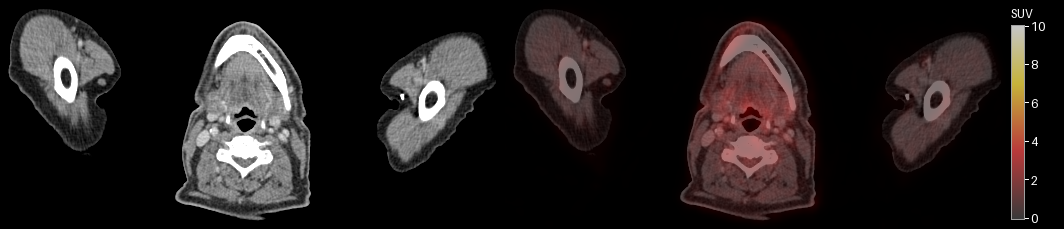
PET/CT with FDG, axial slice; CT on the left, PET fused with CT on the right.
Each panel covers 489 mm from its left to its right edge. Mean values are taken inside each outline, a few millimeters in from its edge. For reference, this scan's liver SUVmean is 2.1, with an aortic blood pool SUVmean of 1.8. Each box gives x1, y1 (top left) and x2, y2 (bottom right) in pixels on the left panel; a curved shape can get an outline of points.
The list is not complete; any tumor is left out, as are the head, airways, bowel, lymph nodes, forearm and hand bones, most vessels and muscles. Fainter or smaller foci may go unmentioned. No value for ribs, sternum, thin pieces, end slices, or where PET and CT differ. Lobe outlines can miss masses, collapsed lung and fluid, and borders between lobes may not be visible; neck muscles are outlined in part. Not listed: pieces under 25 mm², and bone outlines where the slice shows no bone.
Level of the middle cervical spine.
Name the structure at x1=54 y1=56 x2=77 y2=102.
Right humerus, mean SUV 0.4.
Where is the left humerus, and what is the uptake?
At x1=419 y1=80 x2=444 y2=121; mean SUV 0.5.
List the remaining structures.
Cervical vertebrae (parts of two levels): x1=239 y1=136 x2=251 y2=143 and x1=217 y1=137 x2=271 y2=176; mean SUV 1.6